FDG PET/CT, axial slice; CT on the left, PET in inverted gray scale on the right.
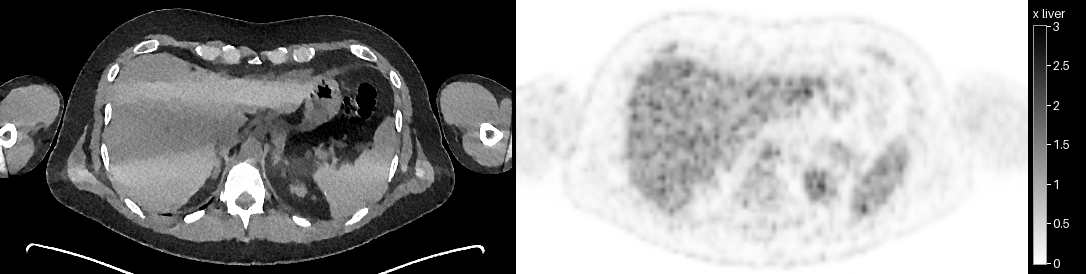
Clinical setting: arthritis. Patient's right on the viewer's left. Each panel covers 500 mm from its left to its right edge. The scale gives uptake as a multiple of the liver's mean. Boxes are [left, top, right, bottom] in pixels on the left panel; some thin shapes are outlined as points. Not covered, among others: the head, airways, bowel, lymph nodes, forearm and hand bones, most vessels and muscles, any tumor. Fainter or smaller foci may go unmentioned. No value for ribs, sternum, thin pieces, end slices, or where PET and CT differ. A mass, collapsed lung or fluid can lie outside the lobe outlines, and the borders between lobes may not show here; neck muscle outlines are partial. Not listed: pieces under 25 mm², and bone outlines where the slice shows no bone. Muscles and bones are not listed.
Abdominal level.
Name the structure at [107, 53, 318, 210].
Liver, here 1.0 times the whole liver's mean.
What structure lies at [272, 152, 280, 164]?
Left adrenal gland.
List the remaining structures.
Left kidney: [290, 179, 307, 197]
Right adrenal gland: [212, 156, 220, 178]
Stomach: [301, 76, 341, 129] and [265, 121, 287, 147]; mean uptake 0.5 times the liver's
Portal and splenic vein: [315, 148, 335, 160]
Aorta: [239, 139, 261, 161]; mean uptake 1.0 times the liver's
Inferior vena cava: [215, 123, 232, 141]; mean uptake 0.8 times the liver's
Spleen: [315, 119, 393, 218]; mean uptake 0.9 times the liver's